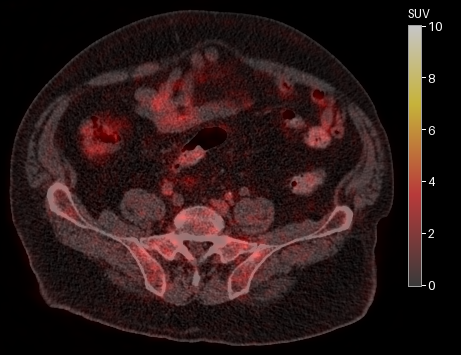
FDG PET/CT, transverse slice; PET fused with CT.
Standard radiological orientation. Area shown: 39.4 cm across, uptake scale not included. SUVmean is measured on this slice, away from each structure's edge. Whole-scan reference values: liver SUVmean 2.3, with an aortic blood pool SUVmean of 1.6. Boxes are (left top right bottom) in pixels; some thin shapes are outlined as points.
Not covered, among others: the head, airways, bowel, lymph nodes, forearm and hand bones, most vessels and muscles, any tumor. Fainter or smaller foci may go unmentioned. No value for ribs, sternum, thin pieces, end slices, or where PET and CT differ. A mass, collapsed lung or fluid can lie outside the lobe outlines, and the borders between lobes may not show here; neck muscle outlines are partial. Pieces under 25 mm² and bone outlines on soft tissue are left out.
The slice passes through the pelvis.
Left iliac artery: (240 186 248 194). Right iliac artery at (161 183 171 194). The left iliac vein is at (212 200 230 213). Right iliac vein at (171 194 182 207). The left deep back muscles are at (201 269 224 302), SUVmean 0.8. Right deep back muscles, (168 265 191 302), SUVmean 0.9. Left gluteus maximus (254 277 294 299): SUVmean 0.6. Right gluteus maximus (101 271 139 293): SUVmean 0.7. The left gluteus medius is at (258 232 344 279), SUVmean 0.7. Right gluteus medius, outline 51,217 62,218 74,228 97,235 130,254 137,266 136,274 123,273 107,262 61,242 52,230, SUVmean 0.7. Left iliopsoas, (234 198 327 240), SUVmean 1.0. Right iliopsoas, (86 191 160 234), SUVmean 0.8. Left ilium outline 337,205 347,205 353,212 347,228 325,236 295,240 272,251 254,271 248,290 231,299 229,297 229,275 254,253 258,245 277,245 311,234 325,224: SUVmean 1.7. The right ilium is at outline 61,177 77,210 86,220 114,234 137,238 143,250 159,263 165,274 162,296 146,288 140,266 119,240 80,227 51,210 48,189, SUVmean 1.8. Sacrum outline 175,229 197,234 219,231 237,240 256,243 256,247 253,251 243,251 228,262 221,261 217,253 198,262 214,243 211,240 183,240 182,244 196,260 199,277 194,279 195,266 184,254 178,251 173,259 168,259 156,248 141,245 141,237 168,234: SUVmean 2.2. Vertebra: (174 206 222 228).